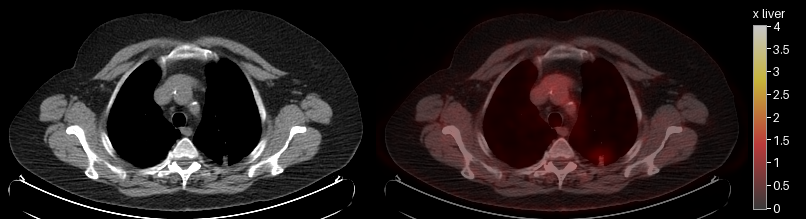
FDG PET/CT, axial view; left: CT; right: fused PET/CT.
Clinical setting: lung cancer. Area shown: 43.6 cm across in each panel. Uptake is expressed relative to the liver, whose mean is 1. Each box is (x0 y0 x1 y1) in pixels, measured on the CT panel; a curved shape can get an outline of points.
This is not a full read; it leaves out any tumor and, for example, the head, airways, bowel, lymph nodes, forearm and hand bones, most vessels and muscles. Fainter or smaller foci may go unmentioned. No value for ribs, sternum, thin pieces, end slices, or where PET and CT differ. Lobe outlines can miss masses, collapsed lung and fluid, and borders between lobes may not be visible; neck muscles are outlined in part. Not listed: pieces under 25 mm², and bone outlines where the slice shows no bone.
Chest.
| Structure | Location | Uptake |
|---|---|---|
| left upper lobe | (194 60 260 164) | mean uptake 0.2 times the liver's |
| right upper lobe | (108 62 179 166) | mean uptake 0.3 times the liver's |
| aorta | (176 83 190 95) | - |
| left deep back muscles | (190 170 214 186) | mean uptake 0.3 times the liver's |
| right deep back muscles | (155 173 180 186) | - |
| left scapula | outline 294,126 302,126 305,130 295,133 281,153 278,161 282,170 273,173 272,166 264,162 249,174 251,165 271,156 284,145 | - |
| right scapula | outline 72,125 80,126 93,150 120,172 102,161 95,161 93,168 96,177 88,176 85,172 87,158 82,145 74,134 66,131 | - |
| sternum | (167 46 205 58) | - |
| vertebrae (parts of two levels) | (173 138 197 157) and (158 162 178 176) and (190 163 197 167) and (170 165 199 186) | - |
| right ribs | (107 63 140 110) and (103 134 113 156) and (143 154 171 173) | - |
| left ribs | (252 86 265 120) and (250 141 263 161) and (199 156 203 162) | - |